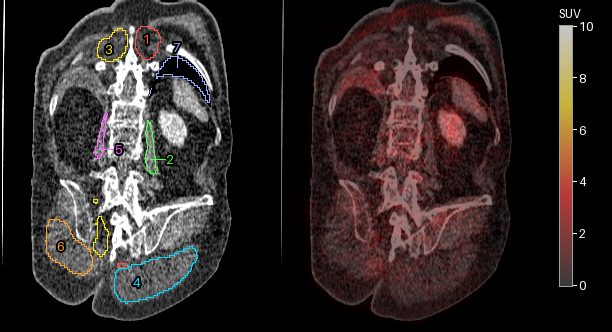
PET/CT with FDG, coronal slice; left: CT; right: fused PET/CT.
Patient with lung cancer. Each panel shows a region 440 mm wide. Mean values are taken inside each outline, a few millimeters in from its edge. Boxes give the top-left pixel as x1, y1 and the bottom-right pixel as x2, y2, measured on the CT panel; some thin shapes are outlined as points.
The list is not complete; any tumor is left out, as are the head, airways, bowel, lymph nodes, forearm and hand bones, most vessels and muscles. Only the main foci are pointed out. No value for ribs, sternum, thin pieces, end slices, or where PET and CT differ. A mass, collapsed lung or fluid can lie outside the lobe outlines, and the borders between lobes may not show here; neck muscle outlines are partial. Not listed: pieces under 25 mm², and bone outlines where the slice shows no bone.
The plane lies in the back part of the trunk.
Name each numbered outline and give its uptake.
1: left deep back muscles, SUVmean 0.5
2: left psoas, SUVmean 1.0
3: right deep back muscles, SUVmean 0.8
4: left gluteus maximus, SUVmean 0.7
5: right psoas, SUVmean 1.1
6: right gluteus maximus, SUVmean 0.7
7: left lower lobe, SUVmean 0.3
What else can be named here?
Left kidney: x1=158 y1=111 x2=186 y2=145; SUVmean 2.5
Spleen: x1=172 y1=79 x2=207 y2=121
Left gluteus medius: x1=163 y1=206 x2=210 y2=248; SUVmean 0.9
Right gluteus medius: x1=56 y1=188 x2=71 y2=217; SUVmean 1.0
Left hip bone: outline 203,195 211,195 212,203 196,205 175,213 168,219 155,248 145,254 142,247 142,231 145,225 151,222 156,208 168,206 169,204 198,201; SUVmean 1.4
Right hip bone: x1=59 y1=178 x2=90 y2=241; SUVmean 1.2
Sacrum: x1=109 y1=208 x2=155 y2=262; SUVmean 1.0
Vertebrae (parts of 10 levels): x1=130 y1=26 x2=133 y2=33 and x1=130 y1=38 x2=132 y2=46 and x1=125 y1=47 x2=137 y2=63 and x1=112 y1=60 x2=129 y2=78 and x1=131 y1=62 x2=147 y2=78 and x1=114 y1=77 x2=122 y2=100 and x1=132 y1=79 x2=144 y2=102 and x1=109 y1=99 x2=143 y2=125 and x1=109 y1=124 x2=143 y2=145 and x1=108 y1=144 x2=140 y2=162 and x1=90 y1=167 x2=116 y2=190 and x1=126 y1=171 x2=141 y2=188 and x1=102 y1=182 x2=153 y2=211; SUVmean 1.4
Right ribs: x1=72 y1=53 x2=81 y2=63 and x1=95 y1=62 x2=104 y2=70 and x1=49 y1=96 x2=55 y2=115
Left ribs: outline 167,45 176,45 191,58 197,60 209,77 211,89 203,78 202,73 191,60 184,53 169,52 166,50 and x1=150 y1=62 x2=157 y2=70 and x1=215 y1=129 x2=220 y2=143